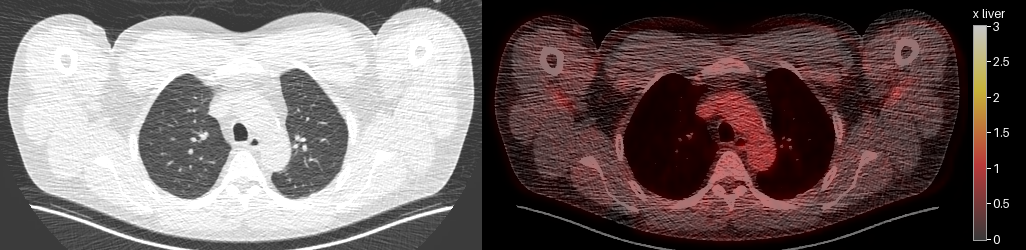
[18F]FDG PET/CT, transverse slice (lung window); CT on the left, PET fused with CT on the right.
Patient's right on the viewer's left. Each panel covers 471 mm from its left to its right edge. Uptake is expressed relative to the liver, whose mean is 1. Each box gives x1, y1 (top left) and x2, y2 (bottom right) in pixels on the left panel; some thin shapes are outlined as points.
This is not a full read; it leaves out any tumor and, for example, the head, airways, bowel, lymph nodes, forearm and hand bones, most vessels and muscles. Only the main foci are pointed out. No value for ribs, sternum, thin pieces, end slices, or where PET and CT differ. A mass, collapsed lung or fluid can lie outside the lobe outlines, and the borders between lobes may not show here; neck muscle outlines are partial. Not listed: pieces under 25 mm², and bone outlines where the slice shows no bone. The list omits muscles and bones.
The slice passes through the chest.
Left lower lobe, x1=271 y1=168 x2=326 y2=197, mean uptake 0.2 times the liver's. The left upper lobe is at x1=282 y1=71 x2=347 y2=184, mean uptake 0.2 times the liver's. Right upper lobe, x1=139 y1=76 x2=232 y2=197, mean uptake 0.2 times the liver's. Aorta, x1=239 y1=99 x2=289 y2=167, mean uptake 0.8 times the liver's.